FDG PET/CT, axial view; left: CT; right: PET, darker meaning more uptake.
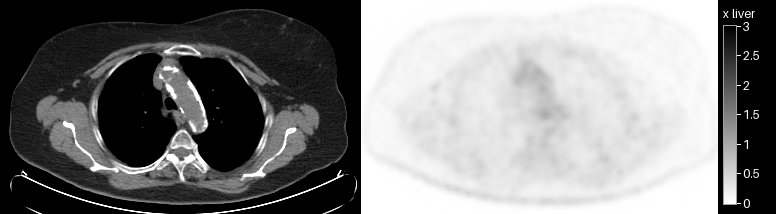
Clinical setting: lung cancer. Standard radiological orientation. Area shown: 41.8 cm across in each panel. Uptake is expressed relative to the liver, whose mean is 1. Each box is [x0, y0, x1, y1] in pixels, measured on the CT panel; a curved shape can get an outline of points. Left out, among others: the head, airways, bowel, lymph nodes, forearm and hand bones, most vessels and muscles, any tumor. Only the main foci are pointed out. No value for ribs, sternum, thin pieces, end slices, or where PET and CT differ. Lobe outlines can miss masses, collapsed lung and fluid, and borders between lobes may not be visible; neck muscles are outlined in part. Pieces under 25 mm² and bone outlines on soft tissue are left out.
Chest.
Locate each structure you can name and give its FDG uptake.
Anatomy and uptake:
Lower lobe of the left lung: [204, 158, 239, 170]
Lower lobe of the right lung: [127, 148, 163, 166]
Upper lobe of the left lung: [181, 57, 263, 163]; about 0.3 x liver
Upper lobe of the right lung: [99, 54, 174, 161]; about 0.3 x liver
Aorta: [169, 72, 205, 131]; about 0.7 x liver
Left paraspinal muscles: [184, 166, 203, 179]
Right paraspinal muscles: [154, 165, 176, 178]
Left scapula: outline 289,128 294,128 295,130 286,137 282,150 263,167 261,170 265,174 263,176 246,176 241,178 244,174 256,172 268,159 279,151 283,145 285,132
Right scapula: outline 63,122 73,125 77,143 97,163 108,168 118,166 118,171 115,172 110,169 91,170 90,167 93,165 93,161 78,147 72,130 66,127
Sternum: [164, 45, 200, 56]
Vertebrae (parts of two levels): [171, 130, 194, 148] and [185, 155, 205, 172] and [167, 156, 192, 180] and [157, 162, 167, 168]; about 0.6 x liver
Right ribs: [108, 64, 119, 76] and [92, 103, 96, 119] and [94, 129, 103, 148] and outline 168,149 165,157 156,167 150,170 129,173 116,167 117,164 130,168 148,166 157,161
Left ribs: [230, 61, 247, 83] and [260, 99, 265, 111] and [265, 117, 271, 127] and [256, 132, 266, 153] and [193, 146, 207, 169]